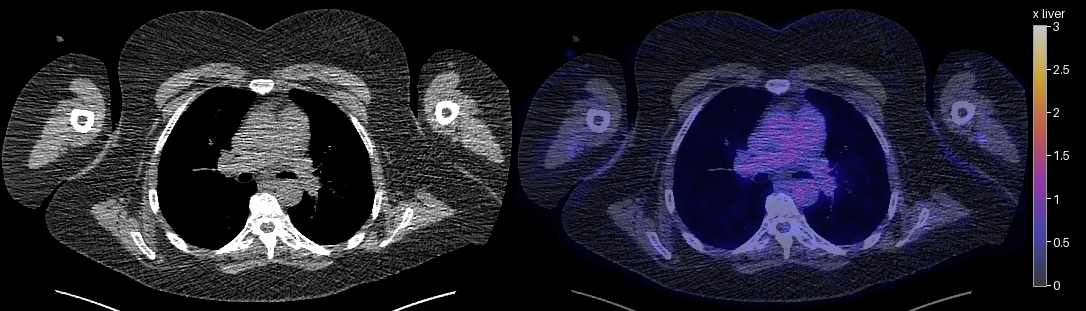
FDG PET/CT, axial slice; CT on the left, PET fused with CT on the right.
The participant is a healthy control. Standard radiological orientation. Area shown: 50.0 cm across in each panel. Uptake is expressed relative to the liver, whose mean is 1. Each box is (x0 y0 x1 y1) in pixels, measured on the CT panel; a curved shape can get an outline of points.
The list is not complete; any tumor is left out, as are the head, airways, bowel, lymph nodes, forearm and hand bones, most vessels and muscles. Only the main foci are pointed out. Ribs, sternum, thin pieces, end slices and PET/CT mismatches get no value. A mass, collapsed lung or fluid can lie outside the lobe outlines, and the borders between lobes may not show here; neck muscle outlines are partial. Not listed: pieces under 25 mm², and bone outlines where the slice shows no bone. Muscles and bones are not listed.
Chest.
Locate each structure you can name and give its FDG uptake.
[{"structure": "left lower lobe", "location": "(288 193 363 243)", "uptake": "mean uptake 0.3 times the liver's"}, {"structure": "right lower lobe", "location": "(164 182 255 247)", "uptake": "mean uptake 0.2 times the liver's"}, {"structure": "left upper lobe", "location": "(288 92 372 221)", "uptake": "mean uptake 0.2 times the liver's"}, {"structure": "right upper lobe", "location": "(158 89 254 212)", "uptake": "mean uptake 0.2 times the liver's"}, {"structure": "aorta", "location": "(244 113 277 145) and (276 181 303 206)", "uptake": "mean uptake 0.8 times the liver's"}, {"structure": "pulmonary artery", "location": "(281 110 305 150) and (228 151 276 172) and (306 179 316 189)", "uptake": "mean uptake 0.8 times the liver's"}]